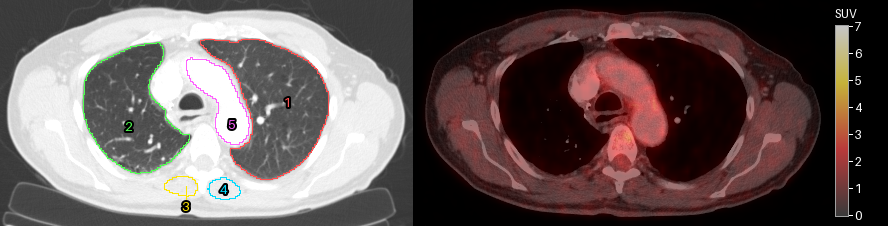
PET/CT with FDG, axial slice (lung window); CT on the left, PET fused with CT on the right.
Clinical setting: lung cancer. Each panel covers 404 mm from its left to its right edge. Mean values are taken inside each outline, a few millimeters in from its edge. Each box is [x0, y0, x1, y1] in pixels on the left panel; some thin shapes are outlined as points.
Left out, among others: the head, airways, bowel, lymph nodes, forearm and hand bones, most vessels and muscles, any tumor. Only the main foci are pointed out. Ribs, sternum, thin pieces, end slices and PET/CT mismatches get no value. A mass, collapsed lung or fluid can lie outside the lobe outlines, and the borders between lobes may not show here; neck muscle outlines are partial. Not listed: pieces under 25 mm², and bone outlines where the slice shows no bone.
Chest.
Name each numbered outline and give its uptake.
1: left upper lobe, SUVmean 0.4
2: right upper lobe, SUVmean 0.3
3: right deep back muscles, SUVmean 0.9
4: left deep back muscles, SUVmean 0.9
5: aorta, SUVmean 1.8
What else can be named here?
Left scapula: outline 351,133 361,134 363,138 350,143 344,151 341,162 331,171 317,178 305,196 295,196 305,189 314,178 338,162 347,137
Right scapula: outline 49,120 56,120 60,124 70,155 90,170 107,189 96,187 92,175 69,158 61,136 46,126 45,123
Sternum: [186, 23, 225, 39]
Vertebrae (parts of two levels): [190, 125, 219, 161] and [186, 166, 222, 182] and [198, 181, 205, 192]; SUVmean 2.4
Right ribs: [132, 31, 157, 44] and [78, 57, 97, 76] and [75, 102, 82, 130] and [89, 140, 125, 178]
Left ribs: [258, 33, 271, 41] and [303, 51, 326, 76] and [329, 97, 336, 118] and [304, 136, 325, 169] and [244, 182, 268, 188]